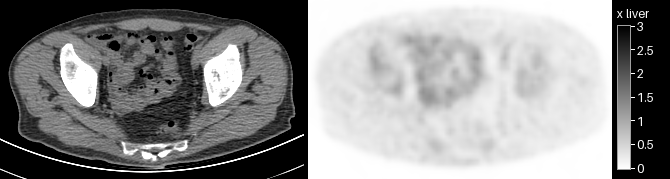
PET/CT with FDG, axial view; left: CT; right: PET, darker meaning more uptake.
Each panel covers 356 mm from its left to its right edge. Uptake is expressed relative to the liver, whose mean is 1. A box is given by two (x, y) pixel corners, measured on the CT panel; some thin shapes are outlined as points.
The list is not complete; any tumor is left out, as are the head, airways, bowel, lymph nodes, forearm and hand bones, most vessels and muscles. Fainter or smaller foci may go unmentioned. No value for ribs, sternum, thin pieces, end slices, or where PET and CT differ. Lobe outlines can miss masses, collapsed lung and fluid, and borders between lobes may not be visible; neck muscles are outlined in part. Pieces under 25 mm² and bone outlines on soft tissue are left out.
Pelvic level.
Structures:
- Left external iliac artery: (193, 44)-(201, 54)
- Left external iliac vein: (191, 54)-(198, 67)
- Right external iliac vein: (103, 56)-(109, 66)
- Left gluteus maximus: (192, 100)-(276, 150); mean uptake 0.3 times the liver's
- Right gluteus maximus: outline (30, 107) (58, 112) (79, 126) (114, 141) (120, 152) (112, 154) (65, 142) (43, 129); mean uptake 0.3 times the liver's
- Left gluteus medius: (238, 48)-(283, 103); mean uptake 0.3 times the liver's
- Right gluteus medius: (16, 55)-(53, 108) and (71, 111)-(78, 117); mean uptake 0.3 times the liver's
- Left gluteus minimus: (234, 46)-(259, 97); mean uptake 0.3 times the liver's
- Right gluteus minimus: outline (46, 49) (52, 54) (56, 75) (73, 100) (59, 95) (42, 77) (40, 55); mean uptake 0.4 times the liver's
- Left iliopsoas: (200, 28)-(246, 61); mean uptake 0.3 times the liver's
- Right iliopsoas: (52, 34)-(100, 68); mean uptake 0.4 times the liver's
- Left ilium and acetabulum: (204, 45)-(241, 105); mean uptake 0.6 times the liver's
- Right ilium: (60, 44)-(96, 106); mean uptake 0.8 times the liver's
- Sacrum: (122, 141)-(186, 158); mean uptake 0.4 times the liver's